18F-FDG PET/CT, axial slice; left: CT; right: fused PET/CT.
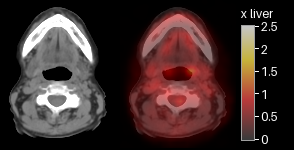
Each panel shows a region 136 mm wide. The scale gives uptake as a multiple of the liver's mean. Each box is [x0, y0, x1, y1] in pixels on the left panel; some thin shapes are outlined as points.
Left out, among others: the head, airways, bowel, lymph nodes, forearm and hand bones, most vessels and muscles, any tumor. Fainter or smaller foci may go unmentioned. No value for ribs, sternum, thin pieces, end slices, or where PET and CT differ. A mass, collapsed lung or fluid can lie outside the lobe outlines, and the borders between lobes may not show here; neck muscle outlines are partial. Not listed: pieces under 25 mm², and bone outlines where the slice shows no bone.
Level of the upper cervical spine.
[{"structure": "cervical vertebrae (parts of two levels)", "location": "[36, 84, 78, 112] and [49, 107, 55, 113]"}]